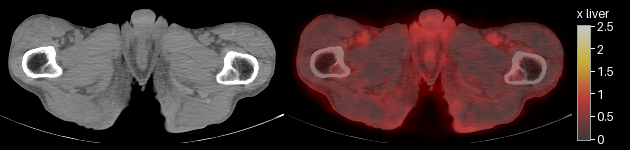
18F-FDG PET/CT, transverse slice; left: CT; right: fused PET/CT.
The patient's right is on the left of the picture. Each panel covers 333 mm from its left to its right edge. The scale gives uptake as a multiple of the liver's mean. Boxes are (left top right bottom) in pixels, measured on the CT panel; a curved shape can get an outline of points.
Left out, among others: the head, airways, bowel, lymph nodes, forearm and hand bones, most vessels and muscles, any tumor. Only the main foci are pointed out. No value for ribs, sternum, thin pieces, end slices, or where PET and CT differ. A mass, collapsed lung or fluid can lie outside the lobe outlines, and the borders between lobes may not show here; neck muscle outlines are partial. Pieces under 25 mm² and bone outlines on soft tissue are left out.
Upper thighs.
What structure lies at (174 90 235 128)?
Left gluteus maximus, about 0.3 x liver.
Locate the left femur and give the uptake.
At (217 51 258 84); about 0.3 x liver.
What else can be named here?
Right femur: (22 46 61 77); about 0.3 x liver
Right gluteus maximus: (40 83 100 123); about 0.3 x liver